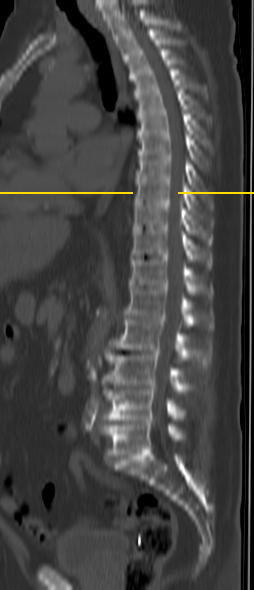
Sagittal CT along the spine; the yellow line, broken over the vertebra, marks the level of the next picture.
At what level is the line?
The slice is at T9.
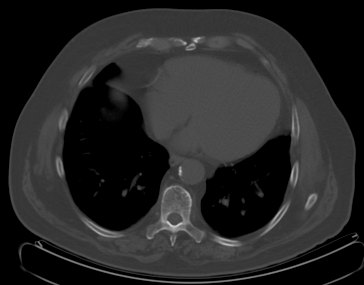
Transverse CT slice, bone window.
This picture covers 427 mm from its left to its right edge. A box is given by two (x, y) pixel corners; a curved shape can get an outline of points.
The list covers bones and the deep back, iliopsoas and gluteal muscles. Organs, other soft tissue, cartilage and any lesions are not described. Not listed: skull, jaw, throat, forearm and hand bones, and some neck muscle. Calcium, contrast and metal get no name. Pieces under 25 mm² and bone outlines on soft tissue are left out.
[{"structure": "part of T8", "location": "(170, 234)-(175, 244)"}, {"structure": "T9 vertebra", "location": "(146, 186)-(202, 241)"}, {"structure": "left 6th rib", "location": "(291, 110)-(298, 141)"}, {"structure": "left 7th rib", "location": "(290, 162)-(297, 186)"}, {"structure": "left 8th rib", "location": "(260, 202)-(289, 235)"}, {"structure": "left 9th rib", "location": "(203, 230)-(239, 245)"}, {"structure": "right 6th rib", "location": "(78, 68)-(93, 87)"}, {"structure": "right 7th rib", "location": "(59, 110)-(67, 130)"}, {"structure": "right 8th rib", "location": "(56, 157)-(63, 177)"}, {"structure": "right 9th rib", "location": "outline (81, 218) (88, 220) (103, 230) (120, 233) (123, 236) (110, 237) (101, 235) (89, 227)"}, {"structure": "sternum", "location": "(186, 43)-(195, 50)"}, {"structure": "left scapula", "location": "(305, 194)-(316, 208)"}, {"structure": "left deep back muscles", "location": "(177, 236)-(221, 257)"}, {"structure": "right deep back muscles", "location": "(124, 234)-(167, 253)"}]